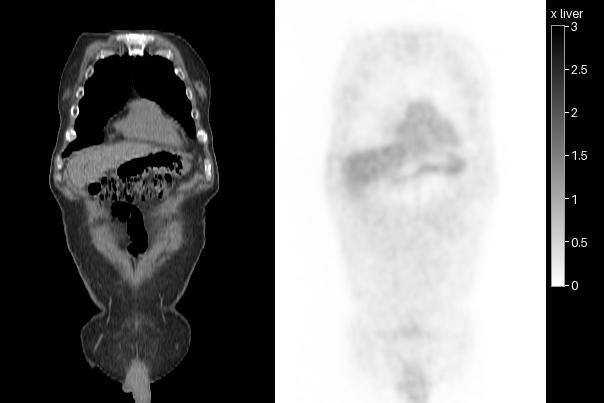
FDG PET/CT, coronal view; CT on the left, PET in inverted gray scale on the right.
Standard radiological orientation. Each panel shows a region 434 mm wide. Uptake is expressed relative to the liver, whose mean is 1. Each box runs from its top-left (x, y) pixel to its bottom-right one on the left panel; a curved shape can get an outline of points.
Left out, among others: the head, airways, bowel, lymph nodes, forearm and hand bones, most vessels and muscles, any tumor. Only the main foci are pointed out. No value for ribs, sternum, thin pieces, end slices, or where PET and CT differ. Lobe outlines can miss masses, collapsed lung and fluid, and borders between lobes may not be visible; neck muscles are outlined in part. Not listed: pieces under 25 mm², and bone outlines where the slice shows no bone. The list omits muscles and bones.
The plane lies in the front part of the trunk.
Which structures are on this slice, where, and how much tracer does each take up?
The liver is at (67, 144) to (152, 190), mean uptake on this slice 0.9 times the whole liver's mean. Right lower lobe: (63, 147) to (71, 155). Right middle lobe (70, 103) to (120, 149): mean uptake 0.2 times the liver's. The left upper lobe is at (133, 53) to (195, 136), mean uptake 0.1 times the liver's. Right upper lobe, (79, 56) to (132, 108), mean uptake 0.2 times the liver's. The stomach is at (116, 150) to (189, 177), mean uptake 0.6 times the liver's. Right ventricle, (117, 100) to (179, 146), mean uptake 0.8 times the liver's.